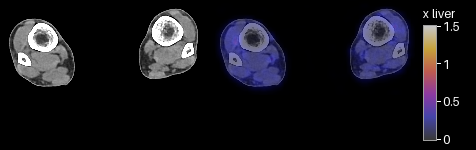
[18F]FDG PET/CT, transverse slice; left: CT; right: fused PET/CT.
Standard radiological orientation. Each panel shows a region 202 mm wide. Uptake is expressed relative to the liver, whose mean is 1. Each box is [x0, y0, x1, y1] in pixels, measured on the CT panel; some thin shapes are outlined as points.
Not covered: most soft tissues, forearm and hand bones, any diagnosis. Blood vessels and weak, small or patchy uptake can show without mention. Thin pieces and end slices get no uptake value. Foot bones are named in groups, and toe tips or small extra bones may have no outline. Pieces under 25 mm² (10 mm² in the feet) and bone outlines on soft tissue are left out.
Lower legs.
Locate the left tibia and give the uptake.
At [152, 16, 183, 46]; mean uptake 0.1 times the liver's.
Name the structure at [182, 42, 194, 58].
Left fibula.
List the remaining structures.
Right fibula: [18, 51, 31, 66]
Right tibia: [27, 22, 57, 52]; mean uptake 0.1 times the liver's